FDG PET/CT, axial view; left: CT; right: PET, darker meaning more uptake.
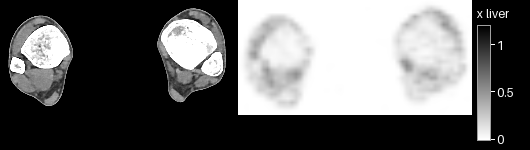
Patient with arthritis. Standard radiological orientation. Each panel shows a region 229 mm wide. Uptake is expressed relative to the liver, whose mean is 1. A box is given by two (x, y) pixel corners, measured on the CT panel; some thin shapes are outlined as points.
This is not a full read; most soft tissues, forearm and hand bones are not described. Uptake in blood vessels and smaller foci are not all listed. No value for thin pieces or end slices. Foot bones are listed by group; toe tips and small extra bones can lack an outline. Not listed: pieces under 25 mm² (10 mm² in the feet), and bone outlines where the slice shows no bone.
The slice passes through the lower legs.
[{"structure": "left fibula", "location": "(202, 52)-(223, 75)", "uptake": "mean uptake 0.1 times the liver's"}, {"structure": "right fibula", "location": "(10, 56)-(25, 74)"}, {"structure": "left tibia", "location": "(161, 19)-(217, 69)", "uptake": "mean uptake 0.1 times the liver's"}, {"structure": "right tibia", "location": "(21, 24)-(69, 69)", "uptake": "mean uptake 0.1 times the liver's"}]